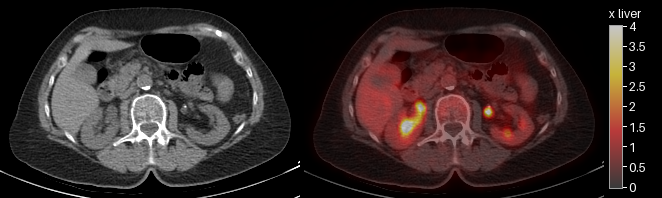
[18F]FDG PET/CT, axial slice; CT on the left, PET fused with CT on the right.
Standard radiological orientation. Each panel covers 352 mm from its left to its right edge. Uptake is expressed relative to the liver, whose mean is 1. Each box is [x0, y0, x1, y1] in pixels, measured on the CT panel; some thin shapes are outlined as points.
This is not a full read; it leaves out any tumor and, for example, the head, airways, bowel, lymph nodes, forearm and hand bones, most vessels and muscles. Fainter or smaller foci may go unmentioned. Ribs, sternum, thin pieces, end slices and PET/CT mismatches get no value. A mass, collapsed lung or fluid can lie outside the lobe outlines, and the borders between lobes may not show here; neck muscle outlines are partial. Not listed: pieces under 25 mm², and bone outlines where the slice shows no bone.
The slice passes through the abdomen.
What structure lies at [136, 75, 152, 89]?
Aorta.
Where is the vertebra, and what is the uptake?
At [114, 95, 175, 145]; mean uptake 0.8 times the liver's.
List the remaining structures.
Left deep back muscles: [157, 141, 200, 169]; mean uptake 0.3 times the liver's
Right ribs: [49, 76, 53, 84] and [45, 105, 48, 115] and [66, 132, 73, 141]
Pancreas: [116, 66, 133, 86]; mean uptake 0.6 times the liver's
Inferior vena cava: [120, 90, 129, 98]
Right kidney: [81, 109, 117, 148]; mean uptake 1.1 times the liver's
Right psoas: [120, 105, 128, 131]
Left kidney: [187, 104, 230, 144]; mean uptake 0.9 times the liver's
Liver: outline 88,39 119,40 130,44 116,51 93,49 76,66 72,76 93,87 98,96 98,106 72,134 54,121 50,102 59,73 82,41; mean uptake on this slice 0.9 times the whole liver's mean
Gallbladder: [73, 63, 97, 83]; mean uptake 1.0 times the liver's
Right deep back muscles: [100, 145, 147, 171]; mean uptake 0.4 times the liver's
Left ribs: [247, 68, 251, 76] and [254, 93, 257, 103] and [236, 126, 243, 132]
Stomach: [140, 32, 201, 63]; mean uptake 0.2 times the liver's
Left psoas: [169, 103, 176, 128]
Increased uptake in or close to the right kidney lies at [95, 101, 121, 136]; peak above 4 times the liver's mean, the top of the scale.
There is also increased uptake at [180, 107, 188, 116] (peak above 4 times the liver's mean, the top of the scale).